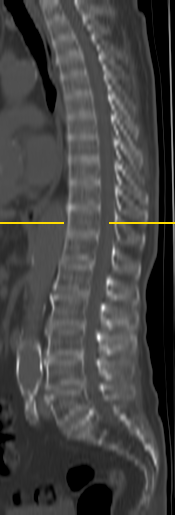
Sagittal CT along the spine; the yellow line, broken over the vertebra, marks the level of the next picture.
The slice is at T11.
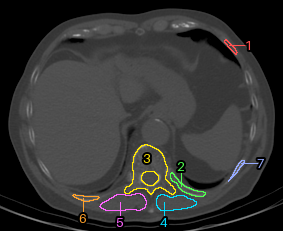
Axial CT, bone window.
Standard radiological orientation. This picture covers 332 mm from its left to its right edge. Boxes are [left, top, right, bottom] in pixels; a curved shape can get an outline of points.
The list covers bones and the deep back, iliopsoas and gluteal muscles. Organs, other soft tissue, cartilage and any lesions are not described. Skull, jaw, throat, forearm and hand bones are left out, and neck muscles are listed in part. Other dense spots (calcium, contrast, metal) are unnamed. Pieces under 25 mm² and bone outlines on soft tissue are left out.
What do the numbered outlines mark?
1: left 6th rib
2: left 11th rib
3: T11 vertebra
4: left deep back muscles
5: right deep back muscles
6: right 11th rib
7: left 10th rib
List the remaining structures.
Left 7th rib: [245, 71, 251, 84]
Left 8th rib: [252, 95, 257, 108]
Left 9th rib: [250, 124, 255, 139]
Right 7th rib: [31, 68, 38, 83]
Right 8th rib: [27, 103, 31, 117]
Right 9th rib: [29, 129, 33, 144]
Right 10th rib: [38, 160, 50, 177]